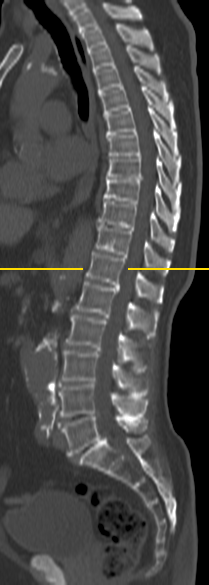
Sagittal CT along the spine; the yellow line, broken over the vertebra, marks the level of the next picture.
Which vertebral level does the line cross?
The line runs through the body of T12.
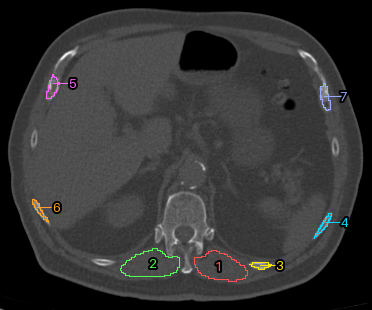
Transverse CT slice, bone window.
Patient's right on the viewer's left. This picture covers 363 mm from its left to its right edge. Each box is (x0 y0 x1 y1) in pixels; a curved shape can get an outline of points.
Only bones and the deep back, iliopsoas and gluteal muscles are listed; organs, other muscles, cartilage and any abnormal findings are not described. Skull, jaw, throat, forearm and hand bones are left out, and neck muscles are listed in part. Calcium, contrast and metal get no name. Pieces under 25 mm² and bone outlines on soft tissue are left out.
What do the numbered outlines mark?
1: left paraspinal muscles
2: right paraspinal muscles
3: left rib 11
4: left rib 10
5: right rib 8
6: right rib 10
7: left rib 8
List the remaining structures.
Part of T11: (181 254 191 272)
T12: (161 191 208 255)
Left rib 9: (332 137 337 155)
Left rib 12: (206 228 213 239)
Right rib 9: (31 130 36 147)
Right rib 11: (91 259 113 264)
Right rib 12: (155 228 162 242)